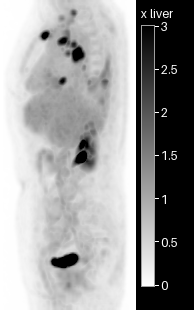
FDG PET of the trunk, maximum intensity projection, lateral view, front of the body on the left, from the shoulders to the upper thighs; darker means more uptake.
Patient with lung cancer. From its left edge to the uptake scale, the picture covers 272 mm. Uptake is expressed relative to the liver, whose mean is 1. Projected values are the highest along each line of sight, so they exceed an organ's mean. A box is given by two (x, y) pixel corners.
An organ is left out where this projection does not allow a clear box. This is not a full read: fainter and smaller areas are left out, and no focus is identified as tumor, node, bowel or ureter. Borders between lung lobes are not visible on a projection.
Heart (26, 59)-(79, 103): peak uptake 1.4 times the liver's mean. The liver is at (24, 85)-(104, 160), projected value about 1.1 x the liver's mean. The urinary bladder is at (49, 252)-(80, 270), peak above 3 times the liver's mean, the top of the scale. Kidney region (74, 119)-(100, 180): peak above 3 times the liver's mean, the top of the scale.
Focal uptake at the level of the chest, at (70, 44)-(83, 63): peak above 3 times the liver's mean, the top of the scale. There is a focus of increased uptake at the level of the chest (peak above 3 times the liver's mean, the top of the scale), at (39, 29)-(50, 40). There is a focus of increased uptake at the level of the chest (peak above 3 times the liver's mean, the top of the scale), at (56, 37)-(68, 45). There is a focus of increased uptake at the level of the chest (peak above 3 times the liver's mean, the top of the scale), at (63, 29)-(76, 48). There is a focus of increased uptake at the level of the chest (peak above 3 times the liver's mean, the top of the scale), at (58, 77)-(66, 85). Focal uptake at the level of the lower neck or upper chest, at (69, 9)-(76, 18): peak uptake 2.2 times the liver's mean.